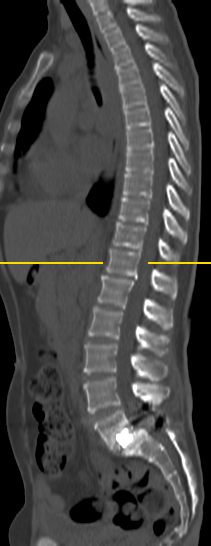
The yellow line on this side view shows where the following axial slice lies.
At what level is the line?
The line crosses the T12 vertebral body.
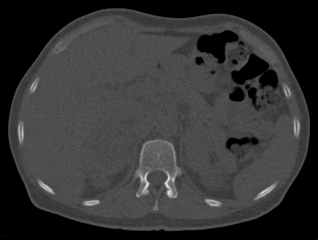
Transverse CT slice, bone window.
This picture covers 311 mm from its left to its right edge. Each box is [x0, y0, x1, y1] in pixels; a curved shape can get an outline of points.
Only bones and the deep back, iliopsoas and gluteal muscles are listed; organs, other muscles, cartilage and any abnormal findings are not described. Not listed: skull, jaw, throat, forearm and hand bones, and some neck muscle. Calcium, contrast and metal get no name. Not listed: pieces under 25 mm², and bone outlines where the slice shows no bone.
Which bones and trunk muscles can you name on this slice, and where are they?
Part of T11: [154, 203, 158, 210]. The T12 vertebra is at [137, 140, 178, 198]. Left rib 8 at [283, 83, 290, 96]. The left rib 9 is at [294, 117, 299, 136]. Left rib 10 at [256, 182, 276, 199]. Left rib 11: [206, 199, 221, 205]. Right rib 7: [54, 42, 65, 51]. The right rib 8 is at [29, 77, 37, 91]. Right rib 9: [18, 120, 22, 142]. The right rib 10 is at [37, 179, 53, 193]. Right rib 11 at [83, 200, 98, 205]. Left paraspinal muscles: [163, 191, 213, 218]. Right paraspinal muscles: [102, 189, 150, 215].